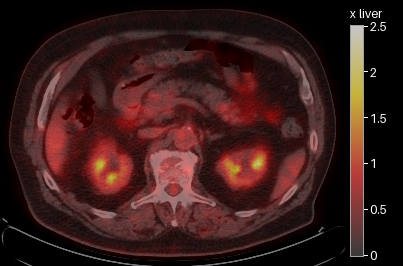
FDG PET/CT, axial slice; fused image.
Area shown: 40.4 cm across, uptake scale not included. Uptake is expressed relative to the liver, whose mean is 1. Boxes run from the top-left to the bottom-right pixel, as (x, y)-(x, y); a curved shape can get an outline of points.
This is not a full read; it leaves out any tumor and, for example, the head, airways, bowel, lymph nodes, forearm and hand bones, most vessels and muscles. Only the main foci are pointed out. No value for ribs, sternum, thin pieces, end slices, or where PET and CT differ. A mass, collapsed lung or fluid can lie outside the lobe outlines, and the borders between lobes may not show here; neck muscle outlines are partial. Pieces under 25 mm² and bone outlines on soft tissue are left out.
Abdominal level.
Left adrenal: (207, 131)-(222, 141). The left kidney is at (216, 148)-(265, 187), about 1.0 x liver. The right kidney is at (90, 146)-(132, 193), about 1.0 x liver. The liver is at (45, 107)-(67, 173), mean uptake on this slice 0.8 times the whole liver's mean. The pancreas is at (143, 80)-(241, 124), about 0.5 x liver. Spleen, (270, 148)-(305, 198), about 0.6 x liver. The stomach with its contents is at (140, 75)-(158, 84). The aorta is at (173, 126)-(195, 148), about 0.7 x liver. IVC: (140, 128)-(159, 137). The portal or splenic vein is at (166, 97)-(206, 115). The left paraspinal muscles are at (180, 205)-(235, 235), about 0.4 x liver. Right paraspinal muscles (104, 207)-(169, 235): about 0.3 x liver. Vertebra (138, 152)-(213, 210): about 0.6 x liver. Right ribs: (38, 111)-(45, 127) and (43, 171)-(58, 191) and (91, 208)-(115, 217). Left ribs: (302, 90)-(312, 103) and (311, 131)-(316, 150) and (280, 185)-(296, 203) and (235, 210)-(256, 216).